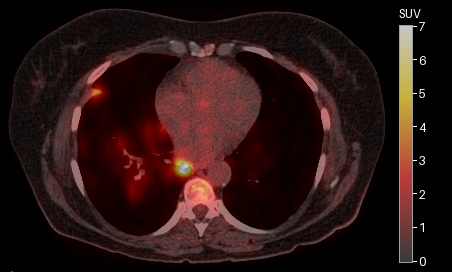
[18F]FDG PET/CT, axial slice; fused image.
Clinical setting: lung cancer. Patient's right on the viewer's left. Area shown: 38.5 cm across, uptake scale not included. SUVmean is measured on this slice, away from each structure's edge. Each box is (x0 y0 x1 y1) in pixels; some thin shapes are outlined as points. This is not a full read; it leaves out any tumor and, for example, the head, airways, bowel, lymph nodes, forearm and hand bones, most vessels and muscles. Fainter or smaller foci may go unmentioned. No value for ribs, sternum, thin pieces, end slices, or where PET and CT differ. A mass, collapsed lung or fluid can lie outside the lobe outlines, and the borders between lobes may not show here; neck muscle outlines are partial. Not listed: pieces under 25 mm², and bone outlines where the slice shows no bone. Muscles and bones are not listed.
Chest.
Left lower lobe, (223 113 322 228), SUVmean 0.4. Right lower lobe (78 101 184 234): SUVmean 0.6. Right middle lobe (94 55 178 119): SUVmean 0.4. Left upper lobe, (237 52 318 135), SUVmean 0.3. Myocardium, outline 240,76 247,76 258,84 262,92 262,109 251,131 234,142 228,136 248,120 254,109 252,90 240,86 221,105 203,103, SUVmean 1.0. Left atrium, (175 124 227 160), SUVmean 1.4. Right atrium (152 87 191 135): SUVmean 1.2. Left ventricle (200 87 253 135): SUVmean 1.1. Right ventricle (174 60 241 106): SUVmean 1.2. The aorta is at (208 161 231 186), SUVmean 1.3.
Focal uptake in the chest, right of the midline, next to the left atrium, at (171 159 193 177): peak above SUV 7, the top of the scale. Focal uptake in the right lung field, in or next to the right middle lobe, at (91 87 101 97): peak SUV 4.1 in this picture.